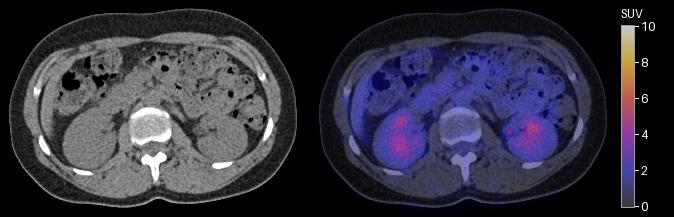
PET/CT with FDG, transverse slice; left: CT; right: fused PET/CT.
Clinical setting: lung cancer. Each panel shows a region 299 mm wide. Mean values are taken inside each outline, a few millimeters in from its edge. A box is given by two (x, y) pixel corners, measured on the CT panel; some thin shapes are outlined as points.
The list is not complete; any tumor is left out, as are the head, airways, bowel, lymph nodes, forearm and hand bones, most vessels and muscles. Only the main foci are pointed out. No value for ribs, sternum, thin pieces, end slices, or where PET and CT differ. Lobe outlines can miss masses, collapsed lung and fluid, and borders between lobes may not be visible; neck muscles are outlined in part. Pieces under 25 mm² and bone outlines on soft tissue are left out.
Abdominal level.
| Structure | Location | Uptake |
|---|---|---|
| left kidney | (197, 114)-(247, 159) | SUVmean 2.8 |
| right kidney | (63, 109)-(115, 166) | SUVmean 2.9 |
| liver | outline (65, 61) (71, 61) (71, 65) (56, 84) (51, 131) (48, 134) (43, 130) (40, 119) (43, 92) (49, 78) | SUVmean 1.9 |
| pancreas | (116, 71)-(145, 93) | SUVmean 2.0 |
| aorta | (145, 91)-(161, 105) | - |
| inferior vena cava | (120, 92)-(138, 106) | - |
| left deep back muscles | (162, 157)-(222, 191) | SUVmean 0.4 |
| right deep back muscles | (83, 164)-(150, 194) | SUVmean 0.5 |
| left psoas | (172, 124)-(188, 145) | - |
| right psoas | (119, 126)-(128, 151) | - |
| vertebrae (parts of two levels) | (131, 107)-(168, 119) and (137, 132)-(170, 143) and (142, 154)-(165, 180) | - |
| right ribs | (39, 135)-(48, 153) and (74, 169)-(90, 174) | - |
| left ribs | (265, 118)-(272, 139) and (214, 161)-(232, 168) | - |
On PET there is increased uptake at (217, 123)-(228, 133), in or next to the left kidney (peak SUV 5.3 in this picture). Increased uptake in or close to the right kidney lies at (85, 138)-(94, 150) and (87, 118)-(93, 125); highest among them: peak SUV 4.6 in this picture.